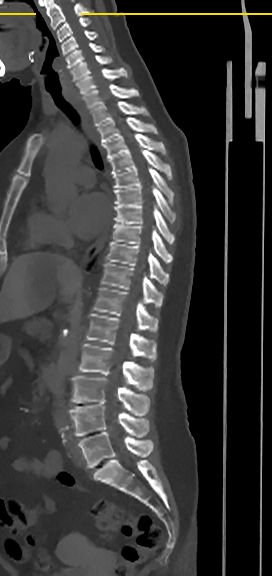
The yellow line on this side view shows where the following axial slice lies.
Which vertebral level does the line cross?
The line runs through the body of C2.
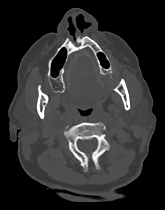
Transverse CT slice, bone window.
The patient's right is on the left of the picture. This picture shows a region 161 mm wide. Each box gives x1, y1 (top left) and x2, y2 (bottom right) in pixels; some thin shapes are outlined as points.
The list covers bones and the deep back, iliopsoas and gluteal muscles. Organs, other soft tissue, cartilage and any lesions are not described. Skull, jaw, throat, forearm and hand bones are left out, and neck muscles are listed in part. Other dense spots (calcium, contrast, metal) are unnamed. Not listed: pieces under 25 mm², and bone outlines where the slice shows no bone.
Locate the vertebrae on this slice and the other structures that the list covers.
C2 vertebra: x1=64 y1=123 x2=109 y2=171.